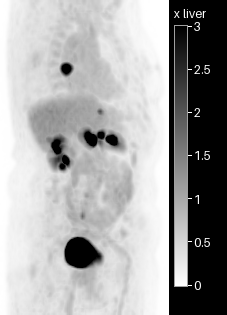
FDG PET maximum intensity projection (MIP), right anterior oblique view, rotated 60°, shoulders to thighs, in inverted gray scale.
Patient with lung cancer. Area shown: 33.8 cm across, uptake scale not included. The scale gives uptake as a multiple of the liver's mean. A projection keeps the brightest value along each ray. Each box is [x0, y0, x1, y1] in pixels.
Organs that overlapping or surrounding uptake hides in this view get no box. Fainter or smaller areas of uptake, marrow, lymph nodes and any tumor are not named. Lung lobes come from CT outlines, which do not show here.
| Structure | Location | Uptake |
|---|---|---|
| liver | [25, 93, 112, 155] | projected value about 1.1 x the liver's mean |
| left kidney | [73, 124, 126, 155] | peak above 3 times the liver's mean, the top of the scale |
| right kidney | [38, 127, 73, 178] | peak above 3 times the liver's mean, the top of the scale |
| urinary bladder | [62, 237, 109, 270] | peak above 3 times the liver's mean, the top of the scale |
There is a focus of increased uptake in the right lung field, in or next to the right middle lobe (peak above 3 times the liver's mean, the top of the scale), at [59, 63, 74, 77].